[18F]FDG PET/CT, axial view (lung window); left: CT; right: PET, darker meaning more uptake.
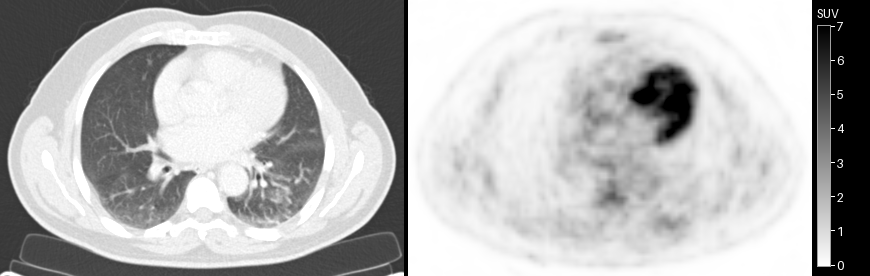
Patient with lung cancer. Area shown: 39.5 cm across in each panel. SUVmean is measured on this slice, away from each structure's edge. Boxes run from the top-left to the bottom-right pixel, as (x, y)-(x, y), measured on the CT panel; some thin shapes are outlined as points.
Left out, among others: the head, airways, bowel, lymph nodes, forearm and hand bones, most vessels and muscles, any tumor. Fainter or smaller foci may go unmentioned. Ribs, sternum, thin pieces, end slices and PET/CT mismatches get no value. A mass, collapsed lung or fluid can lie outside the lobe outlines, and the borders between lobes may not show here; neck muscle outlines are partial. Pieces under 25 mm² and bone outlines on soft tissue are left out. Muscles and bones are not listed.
Chest.
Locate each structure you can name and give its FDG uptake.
[{"structure": "lower lobe of the left lung", "location": "(227, 148)-(324, 227)", "uptake": "mean SUV 1.1"}, {"structure": "lower lobe of the right lung", "location": "(90, 165)-(195, 228)", "uptake": "mean SUV 0.8"}, {"structure": "middle lobe of the right lung", "location": "(85, 44)-(186, 173)", "uptake": "mean SUV 0.5"}, {"structure": "upper lobe of the left lung", "location": "(251, 63)-(324, 156)", "uptake": "mean SUV 0.9"}, {"structure": "upper lobe of the right lung", "location": "outline (151, 44) (170, 45) (159, 48) (150, 57) (137, 79) (104, 91) (90, 106) (84, 123) (84, 137) (90, 159) (101, 174) (88, 180) (81, 156) (82, 118) (88, 98) (110, 66) (128, 52)"}, {"structure": "heart muscle", "location": "outline (251, 68) (275, 72) (284, 88) (284, 107) (280, 117) (255, 139) (247, 137) (247, 132) (261, 123) (273, 107) (270, 83) (264, 77) (254, 77) (232, 102) (225, 102) (219, 96) (233, 78)", "uptake": "mean SUV 6.9"}, {"structure": "left atrium", "location": "(170, 115)-(246, 160)", "uptake": "mean SUV 1.8"}, {"structure": "right atrium", "location": "(153, 68)-(180, 122)", "uptake": "mean SUV 1.6"}, {"structure": "left ventricle", "location": "(219, 78)-(273, 133)", "uptake": "mean SUV 5.6"}, {"structure": "right ventricle", "location": "(176, 51)-(252, 91)", "uptake": "mean SUV 1.6"}, {"structure": "aorta", "location": "(219, 165)-(247, 196) and (179, 92)-(212, 114)", "uptake": "mean SUV 2.0"}]
Focal uptake in the spine, at (199, 192)-(208, 199): SUV up to 4.5 here.